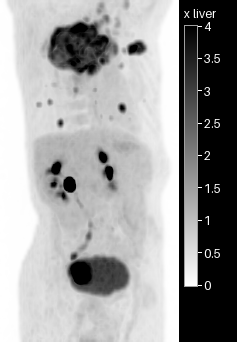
FDG PET of the trunk, maximum intensity projection, seen from 45° right of the front (right anterior oblique), shoulders to thighs, in inverted gray scale.
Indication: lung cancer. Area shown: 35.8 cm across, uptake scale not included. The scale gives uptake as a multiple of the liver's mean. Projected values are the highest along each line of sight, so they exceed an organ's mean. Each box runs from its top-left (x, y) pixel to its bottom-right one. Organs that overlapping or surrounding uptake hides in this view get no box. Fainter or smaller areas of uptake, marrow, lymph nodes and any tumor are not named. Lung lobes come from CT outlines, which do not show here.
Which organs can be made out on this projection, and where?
Organs that stand out:
- Liver: (31, 129) to (145, 232); around 1.1 on the scale as projected
- Left kidney: (92, 141) to (124, 197); peak above the display maximum of 4 x liver
- Right kidney: (36, 151) to (79, 210); peak above the display maximum of 4 x liver
- Bladder: (65, 254) to (131, 297); peak above the display maximum of 4 x liver
Increased uptake in the chest covers (46, 14) to (119, 84) (peak above the display maximum of 4 x liver). A focus of increased uptake lies in the left lung field, in or next to the upper lobe of the left lung, at (126, 39) to (147, 54); peak above the display maximum of 4 x liver. Focal uptake in the left lung field, in or next to the lower lobe of the left lung, at (117, 102) to (126, 114): peak above the display maximum of 4 x liver. A focus of increased uptake lies in the right lung field, in or next to the lower lobe of the right lung, at (56, 119) to (64, 127); up to 3.8 x liver. There is a focus of increased uptake in the right lung field, in or next to the lower lobe of the right lung (up to 2.2 x liver), at (46, 99) to (52, 104). There is a focus of increased uptake in the right lung field, in or next to the lower lobe of the right lung (up to 2.1 x liver), at (73, 87) to (79, 94).
Further areas of uptake project over the abdomen or pelvis at (69, 251) to (78, 260) and (85, 231) to (92, 240); highest among them: up to 3.4 x liver.